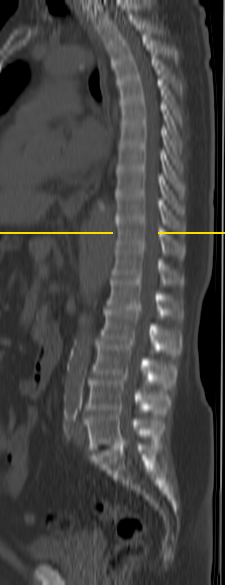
The yellow line on this side view shows where the following axial slice lies.
The slice is at T11.
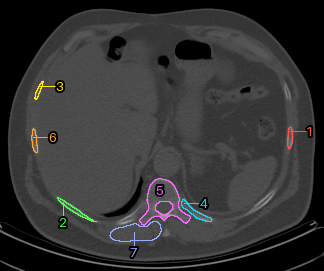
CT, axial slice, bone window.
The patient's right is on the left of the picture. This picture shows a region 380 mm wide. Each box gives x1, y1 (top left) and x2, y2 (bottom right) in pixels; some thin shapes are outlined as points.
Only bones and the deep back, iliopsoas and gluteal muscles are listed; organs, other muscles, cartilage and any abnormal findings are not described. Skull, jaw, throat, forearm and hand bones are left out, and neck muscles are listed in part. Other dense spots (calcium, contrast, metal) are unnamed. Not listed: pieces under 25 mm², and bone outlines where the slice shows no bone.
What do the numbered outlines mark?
1: left 9th rib
2: right 10th rib
3: right 8th rib
4: left 11th rib
5: T11 vertebra
6: right 9th rib
7: right deep back muscles
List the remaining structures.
Part of T10: x1=163 y1=230 x2=168 y2=235
Left 8th rib: x1=284 y1=84 x2=290 y2=99
Left 10th rib: x1=245 y1=190 x2=275 y2=215
Right 11th rib: x1=116 y1=202 x2=145 y2=224
Left deep back muscles: x1=169 y1=220 x2=218 y2=240